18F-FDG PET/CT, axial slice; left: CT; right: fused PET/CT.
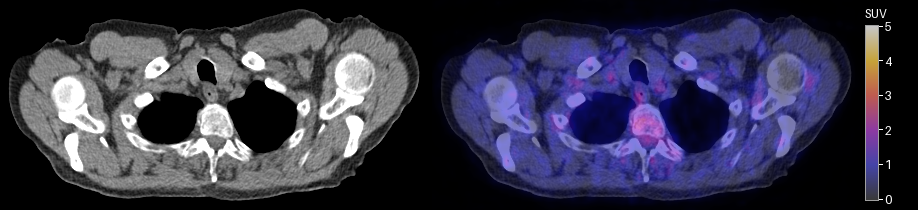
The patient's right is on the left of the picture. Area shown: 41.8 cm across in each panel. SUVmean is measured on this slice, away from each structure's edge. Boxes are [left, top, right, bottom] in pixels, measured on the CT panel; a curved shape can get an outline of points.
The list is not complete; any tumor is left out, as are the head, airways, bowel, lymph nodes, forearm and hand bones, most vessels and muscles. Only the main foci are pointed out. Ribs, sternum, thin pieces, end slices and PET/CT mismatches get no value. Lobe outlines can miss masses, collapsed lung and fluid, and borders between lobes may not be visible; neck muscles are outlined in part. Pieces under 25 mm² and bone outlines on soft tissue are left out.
Lower neck and top of the chest.
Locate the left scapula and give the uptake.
At [318, 89, 364, 155]; SUVmean 0.8.
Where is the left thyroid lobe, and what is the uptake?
At [208, 48, 231, 86]; SUVmean 0.9.
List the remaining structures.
Left clavicle: [243, 52, 267, 70]; SUVmean 1.2
Right deep back muscles: [178, 153, 208, 177]; SUVmean 0.9
Right scapula: [58, 104, 105, 170]; SUVmean 0.9
Right upper lobe: [140, 95, 200, 141]; SUVmean 0.6
Right ribs: [135, 93, 153, 108] and [121, 115, 136, 128] and outline 127,133 133,133 151,142 154,149 172,144 190,143 181,152 166,146 163,151 147,151 134,145
Vertebrae (parts of three levels): [202, 104, 220, 111] and [201, 109, 232, 136] and [184, 140, 212, 156] and [219, 141, 247, 162] and [208, 152, 215, 180]; SUVmean 1.9
Right thyroid lobe: [183, 48, 204, 84]; SUVmean 0.8
Left humerus: [334, 52, 375, 96]; SUVmean 0.3
Left deep back muscles: [218, 156, 246, 178]; SUVmean 1.2
Left ribs: [266, 79, 285, 92] and [297, 101, 308, 115] and [289, 129, 302, 148] and [235, 140, 250, 154]
Right clavicle: [143, 58, 167, 80]; SUVmean 1.0
Left upper lobe: [229, 82, 294, 151]; SUVmean 0.3
Right humerus: [51, 75, 85, 112]; SUVmean 0.8